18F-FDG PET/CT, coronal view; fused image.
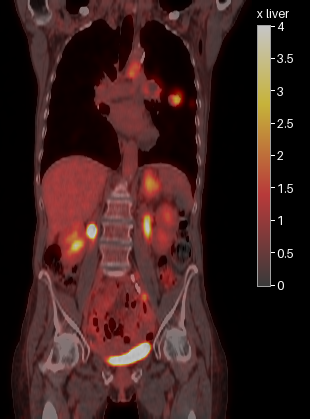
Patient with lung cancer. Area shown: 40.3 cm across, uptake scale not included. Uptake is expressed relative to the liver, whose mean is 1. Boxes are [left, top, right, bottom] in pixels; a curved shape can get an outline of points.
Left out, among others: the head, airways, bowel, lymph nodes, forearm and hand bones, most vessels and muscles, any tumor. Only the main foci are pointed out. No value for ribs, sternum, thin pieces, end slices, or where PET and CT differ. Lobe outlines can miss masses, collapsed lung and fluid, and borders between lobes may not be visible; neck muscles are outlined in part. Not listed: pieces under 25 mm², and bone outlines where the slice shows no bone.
The plane lies in the middle of the trunk.
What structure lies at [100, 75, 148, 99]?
Pulmonary artery, mean uptake 0.7 times the liver's.
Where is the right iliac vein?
At [94, 269, 102, 290] and [84, 303, 89, 315].
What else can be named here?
Right upper lobe: [51, 22, 118, 105]; mean uptake 0.1 times the liver's
Left iliopsoas: outline 135,231 139,231 143,238 148,259 154,272 157,302 159,303 163,299 164,294 170,291 177,284 177,281 181,281 180,293 162,321 158,321 156,318 139,284 136,274 and [177, 369, 187, 380]; mean uptake 0.3 times the liver's
Left ribs: [166, 28, 175, 33] and [184, 44, 188, 49] and [190, 59, 194, 65] and [195, 81, 198, 90] and [196, 100, 200, 108] and [195, 116, 198, 124] and [196, 134, 200, 146] and [196, 156, 200, 165] and [196, 178, 199, 187] and [193, 203, 196, 212]
Left humerus: [216, 0, 230, 8]
Aorta: [122, 141, 137, 180] and [129, 50, 143, 65]; mean uptake 0.7 times the liver's
Left external iliac vein: [152, 310, 155, 321]
Right femur: [40, 341, 78, 374] and [42, 400, 56, 418]; mean uptake 0.2 times the liver's
Left kidney: [151, 206, 177, 252]; mean uptake 1.2 times the liver's
Spleen: [160, 169, 192, 208] and [142, 181, 151, 193]; mean uptake 0.6 times the liver's
Right pubic bone: [103, 372, 113, 384]
Right adrenal gland: [98, 191, 102, 202]
Right gluteus medius: [26, 281, 47, 359]; mean uptake 0.3 times the liver's
Right middle lobe: [48, 97, 106, 127]; mean uptake 0.2 times the liver's
Left iliac artery: outline 130,275 135,275 137,278 137,284 140,285 143,296 148,300 151,306 151,312 147,312 145,303 142,302 136,293 135,285 133,281 130,280
Right humerus: [28, 0, 51, 24]; mean uptake 0.1 times the liver's
Left atrium: [109, 100, 146, 133]; mean uptake 0.7 times the liver's
Left clavicle: [170, 13, 178, 18]
Left ilium and acetabulum: outline 189,266 196,266 197,271 189,281 184,300 184,337 178,337 177,334 172,337 171,334 166,343 160,344 160,355 159,359 157,359 153,349 157,331 160,330 160,325 163,324 166,316 173,309 174,303 177,302 177,297 182,290; mean uptake 0.3 times the liver's
Left gluteus medius: [190, 278, 209, 346]; mean uptake 0.2 times the liver's
Stomach: [144, 172, 151, 177]
Right ribs: [81, 22, 90, 30] and [57, 56, 61, 62] and [51, 75, 55, 80] and [47, 94, 50, 102] and [44, 109, 47, 118] and [42, 128, 46, 137] and [39, 150, 42, 158] and [37, 175, 39, 183] and [40, 197, 42, 208]
Right clavicle: [80, 6, 88, 15]
Pancreas: [147, 188, 157, 196]
Urinary bladder: [104, 350, 146, 365]; peak above 4 times the liver's mean, the top of the scale
Right lower lobe: [41, 119, 119, 177]; mean uptake 0.2 times the liver's
Left upper lobe: [141, 22, 196, 121]; mean uptake 0.1 times the liver's
Right ilium and acetabulum: outline 42,269 47,272 50,284 55,296 58,297 58,302 62,309 74,322 88,344 89,355 85,362 82,359 80,349 70,346 69,343 55,343 56,328 53,321 53,303 45,281 40,280 39,277 39,272; mean uptake 0.4 times the liver's
Right gluteus minimus: outline 48,303 52,306 54,316 52,334 42,352 37,355 47,324; mean uptake 0.3 times the liver's
Right kidney: [59, 225, 83, 262]; mean uptake 1.9 times the liver's
Left adrenal gland: [139, 184, 143, 193]
Liver: [42, 156, 107, 243]; here 1.1 times the whole liver's mean
Left lower lobe: [138, 116, 197, 190]; mean uptake 0.2 times the liver's
Left iliac vein: [119, 275, 129, 284]
Left pubic bone: [130, 369, 141, 380]
Left gluteus minimus: [185, 300, 200, 349]; mean uptake 0.3 times the liver's
Vertebrae (parts of five levels): [112, 184, 129, 196] and [105, 200, 131, 218] and [100, 222, 131, 243] and [100, 244, 130, 265] and [107, 272, 122, 274]; mean uptake 0.6 times the liver's
Left femur: [163, 338, 190, 362] and [188, 410, 195, 418]; mean uptake 0.1 times the liver's
Myocardium: [139, 128, 158, 146]
Right iliopsoas: outline 95,228 97,228 98,234 91,296 80,316 79,324 74,324 57,299 55,285 64,297 70,297 71,300 77,299 81,263 and [55, 372, 63, 387]; mean uptake 0.4 times the liver's
On PET there is increased uptake at [107, 341, 150, 365], in or next to the urinary bladder (peak above 4 times the liver's mean, the top of the scale). Increased uptake in or close to the left kidney lies at [144, 216, 151, 237]; peak above 4 times the liver's mean, the top of the scale. Increased uptake in or close to the right kidney lies at [70, 231, 83, 252]; peak uptake 3.9 times the liver's mean.
A focus of increased uptake lies in the left lung field, in or next to the left upper lobe, at [171, 91, 181, 105]; peak uptake 2.7 times the liver's mean. A focus of increased uptake lies at the edge of the pancreas, at [148, 188, 151, 190]; peak uptake 2.2 times the liver's mean. Focal uptake in the chest, left of the midline, next to the aorta and the pulmonary artery, at [128, 66, 139, 77]: peak uptake 2.1 times the liver's mean. A focus of increased uptake lies in the chest, left of the midline, at [157, 91, 159, 93]; peak uptake 1.4 times the liver's mean.
Further areas of uptake in the abdomen or pelvis: [86, 225, 96, 240]; peak above 4 times the liver's mean, the top of the scale.